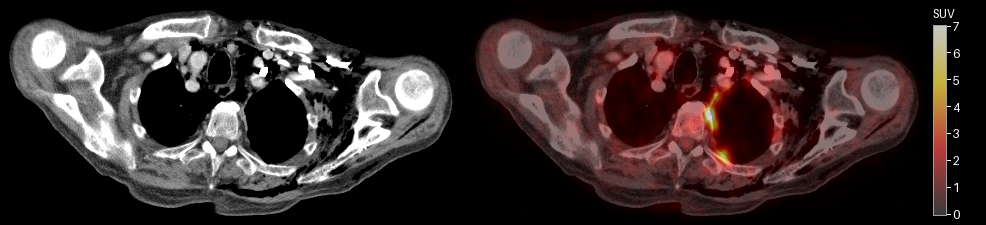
PET/CT with FDG, axial view; left: CT; right: fused PET/CT.
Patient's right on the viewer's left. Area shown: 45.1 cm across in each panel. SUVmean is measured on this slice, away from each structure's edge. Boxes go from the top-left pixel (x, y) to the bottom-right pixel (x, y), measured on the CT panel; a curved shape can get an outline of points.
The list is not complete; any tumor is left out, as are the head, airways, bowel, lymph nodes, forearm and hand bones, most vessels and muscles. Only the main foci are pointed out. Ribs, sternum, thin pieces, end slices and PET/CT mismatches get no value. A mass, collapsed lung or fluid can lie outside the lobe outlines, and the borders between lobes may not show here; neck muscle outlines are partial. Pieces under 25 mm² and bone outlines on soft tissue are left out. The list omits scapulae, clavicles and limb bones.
Thoracic level.
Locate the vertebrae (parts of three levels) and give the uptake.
At (216, 102) to (238, 108) and (207, 109) to (238, 139) and (202, 142) to (213, 153) and (225, 146) to (237, 154) and (181, 149) to (204, 162) and (211, 152) to (221, 175) and (236, 159) to (253, 173); mean SUV 2.1.
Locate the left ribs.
At (285, 80) to (301, 96) and (307, 114) to (317, 127) and (304, 143) to (315, 154) and outline (242, 150) (267, 165) (289, 166) (293, 170) (287, 175) (265, 173) (255, 168) (244, 156).
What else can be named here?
Left paraspinal muscles: (219, 162) to (246, 184); mean SUV 0.9
Right ribs: (153, 54) to (170, 68) and (130, 88) to (140, 102) and (133, 125) to (144, 136) and (156, 143) to (194, 158)
Upper lobe of the left lung: (248, 80) to (306, 162); mean SUV 0.6
Upper lobe of the right lung: (139, 65) to (215, 145); mean SUV 0.7
Right paraspinal muscles: (178, 159) to (209, 182); mean SUV 0.7
Focal uptake in the chest, left of the midline, next to the upper lobe of the left lung and the spine, at (236, 83) to (263, 131): peak above the display maximum of SUV 7. Focal uptake in the chest, left of the midline, next to the upper lobe of the left lung and a left rib, at (249, 149) to (265, 162): SUV up to 6.0 here.